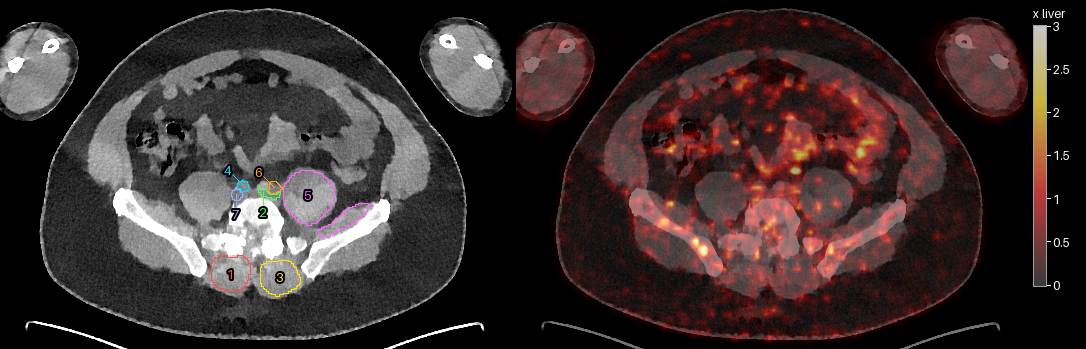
PET/CT with FDG, axial view; left: CT; right: fused PET/CT.
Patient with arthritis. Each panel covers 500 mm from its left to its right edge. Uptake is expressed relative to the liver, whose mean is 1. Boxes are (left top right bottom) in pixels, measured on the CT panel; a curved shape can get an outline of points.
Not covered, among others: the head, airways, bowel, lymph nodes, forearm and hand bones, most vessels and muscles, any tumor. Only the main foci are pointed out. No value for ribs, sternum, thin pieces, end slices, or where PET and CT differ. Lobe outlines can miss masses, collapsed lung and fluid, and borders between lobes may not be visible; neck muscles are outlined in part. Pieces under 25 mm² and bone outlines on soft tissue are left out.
Level of the iliac crests.
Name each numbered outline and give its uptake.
1: right paraspinal muscles, about 0.4 x liver
2: left iliac vein
3: left paraspinal muscles, about 0.4 x liver
4: right iliac artery
5: left psoas and iliacus, about 0.3 x liver
6: left iliac artery
7: right iliac vein
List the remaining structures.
Left gluteus medius: (324 227 388 273); about 0.4 x liver
Right gluteus medius: (117 218 185 271); about 0.3 x liver
Right psoas muscle: (181 172 228 223); about 0.1 x liver
Right iliacus muscle: (140 197 193 232); about 0.4 x liver
Left iliac bone: outline 381,199 389,200 389,218 366,236 330,254 314,277 305,276 302,265 307,261 313,243 354,228; about 0.8 x liver
Right iliac bone: outline 118,188 129,189 132,198 153,222 191,238 206,263 200,277 192,274 183,255 165,237 116,213 112,200; about 1.0 x liver
Sacrum: (201 223 251 250) and (253 232 281 254) and (285 237 306 253); about 0.6 x liver
Vertebra: (230 199 283 230) and (233 249 241 253) and (265 251 275 257); about 0.7 x liver